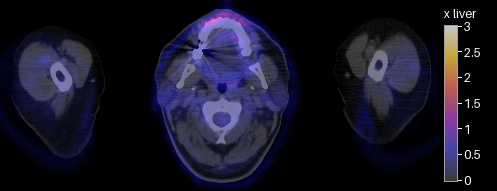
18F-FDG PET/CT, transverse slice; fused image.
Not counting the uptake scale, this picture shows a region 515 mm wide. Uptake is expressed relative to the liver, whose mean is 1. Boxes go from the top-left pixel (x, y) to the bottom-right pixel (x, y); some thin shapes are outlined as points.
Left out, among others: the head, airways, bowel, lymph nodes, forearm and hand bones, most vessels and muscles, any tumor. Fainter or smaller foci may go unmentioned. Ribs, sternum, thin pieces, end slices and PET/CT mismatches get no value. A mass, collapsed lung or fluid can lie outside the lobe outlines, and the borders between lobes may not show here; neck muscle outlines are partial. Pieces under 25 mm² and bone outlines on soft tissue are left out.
Level of the upper cervical spine.
| Structure | Location | Uptake |
|---|---|---|
| left humerus | (369, 50) to (387, 80) | about 0.2 x liver |
| right humerus | (50, 61) to (70, 90) | about 0.3 x liver |
| cervical vertebrae (parts of two levels) | outline (220, 100) (228, 102) (228, 107) (237, 113) (235, 123) (223, 135) (224, 143) (217, 142) (219, 134) (206, 119) (206, 115) and (202, 102) to (214, 115) and (229, 103) to (240, 112) | - |